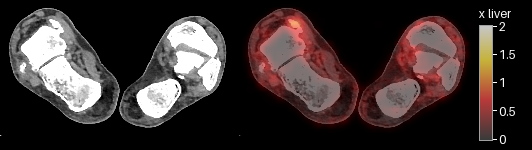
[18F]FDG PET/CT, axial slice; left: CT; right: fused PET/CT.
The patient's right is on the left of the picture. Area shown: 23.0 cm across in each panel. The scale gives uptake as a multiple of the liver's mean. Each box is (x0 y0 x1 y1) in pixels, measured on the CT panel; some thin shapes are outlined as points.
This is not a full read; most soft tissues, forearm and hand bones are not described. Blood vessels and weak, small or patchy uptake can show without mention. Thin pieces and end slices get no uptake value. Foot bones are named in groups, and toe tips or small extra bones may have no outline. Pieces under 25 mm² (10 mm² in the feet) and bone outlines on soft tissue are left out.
Ankle or foot level.
Left fibula, (198 58 220 89), mean uptake 0.1 times the liver's. The right fibula is at (21 61 28 69). Left tibia (169 21 217 57): mean uptake 0.1 times the liver's. The right tibia is at (51 20 62 28), overlapped by the focus. Left tarsal bones outline 181,44 197,47 209,59 197,71 183,75 179,80 177,100 165,114 152,117 138,105 137,93 144,87 176,76 173,69 175,49: mean uptake 0.1 times the liver's. Right tarsal bones (21 24 99 111): mean uptake 0.1 times the liver's.
A focus of increased uptake lies at the edge of the right tibia, at (50 20 61 27); peak uptake 1.0 times the liver's mean. Blood vessels and other physiologic uptake can look like this, as can disease.